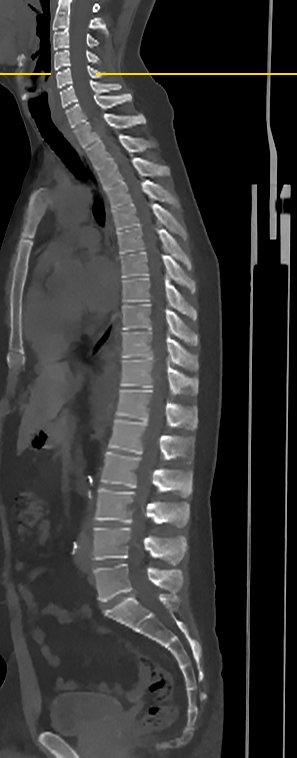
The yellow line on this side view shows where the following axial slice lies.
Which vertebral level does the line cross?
Level: C5.
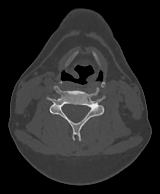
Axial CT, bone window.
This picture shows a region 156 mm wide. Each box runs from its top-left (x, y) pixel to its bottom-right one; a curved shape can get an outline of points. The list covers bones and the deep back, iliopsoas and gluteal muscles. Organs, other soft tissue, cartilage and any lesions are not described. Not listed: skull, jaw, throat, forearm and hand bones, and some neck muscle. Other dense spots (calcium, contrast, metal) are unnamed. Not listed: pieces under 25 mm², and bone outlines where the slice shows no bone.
[{"structure": "C5 vertebra", "location": "outline (53, 87) (58, 87) (61, 92) (78, 89) (87, 95) (98, 90) (98, 95) (104, 96) (100, 102) (91, 97) (92, 106) (70, 103) (60, 106) (73, 124) (78, 124) (94, 107) (103, 106) (106, 110) (103, 115) (84, 122) (80, 140) (76, 135) (71, 140) (73, 132) (63, 117) (48, 112) (48, 107) (54, 104) (45, 98) (53, 97)"}]